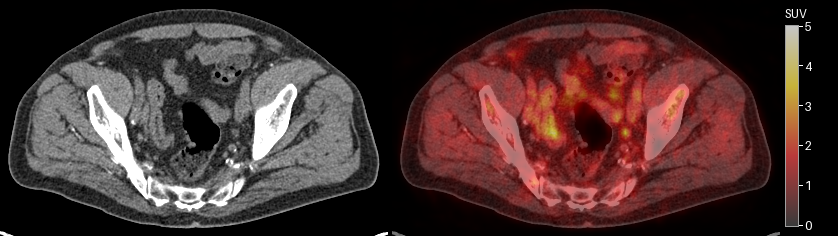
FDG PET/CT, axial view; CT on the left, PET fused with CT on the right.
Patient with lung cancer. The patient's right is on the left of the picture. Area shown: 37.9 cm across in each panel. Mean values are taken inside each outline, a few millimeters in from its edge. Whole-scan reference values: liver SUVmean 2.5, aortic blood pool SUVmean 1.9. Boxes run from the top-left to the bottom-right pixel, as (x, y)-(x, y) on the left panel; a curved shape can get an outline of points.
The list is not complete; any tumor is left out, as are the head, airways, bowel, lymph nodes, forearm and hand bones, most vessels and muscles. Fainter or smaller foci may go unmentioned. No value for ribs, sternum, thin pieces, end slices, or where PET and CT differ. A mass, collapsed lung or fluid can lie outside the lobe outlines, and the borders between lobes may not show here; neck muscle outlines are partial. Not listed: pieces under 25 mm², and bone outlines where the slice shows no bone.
Pelvic level.
| Structure | Location | Uptake |
|---|---|---|
| left iliac artery | (240, 76)-(250, 112) | - |
| right iliac artery | (131, 76)-(143, 122) | - |
| left iliac vein | (235, 94)-(247, 122) | - |
| right iliac vein | (138, 100)-(148, 122) | - |
| left gluteus maximus | outline (345, 163) (351, 166) (345, 178) (277, 193) (243, 209) (229, 209) (232, 200) (281, 171) | SUVmean about 0.8 |
| right gluteus maximus | outline (31, 156) (99, 169) (136, 190) (148, 200) (151, 209) (135, 209) (79, 182) (38, 172) (31, 165) | SUVmean about 0.8 |
| left gluteus medius | (268, 96)-(350, 167) | SUVmean about 1.2 |
| right gluteus medius | (32, 94)-(113, 167) | SUVmean about 1.2 |
| left gluteus minimus | outline (314, 88) (322, 93) (317, 112) (288, 144) (280, 145) (281, 137) (294, 121) (306, 94) | SUVmean about 1.0 |
| right gluteus minimus | (61, 88)-(103, 145) | SUVmean about 1.0 |
| left iliopsoas | (251, 62)-(314, 105) | SUVmean about 1.1 |
| right iliopsoas | (74, 65)-(131, 113) | SUVmean about 1.1 |
| left ilium | (254, 83)-(296, 159) and (234, 180)-(242, 192) | SUVmean about 1.5 |
| right ilium | outline (94, 85) (99, 88) (106, 104) (122, 117) (131, 156) (147, 182) (142, 192) (135, 187) (128, 169) (115, 159) (106, 140) (92, 124) (87, 91) | SUVmean about 1.4 |
| sacrum | (148, 177)-(234, 210) | SUVmean about 1.3 |